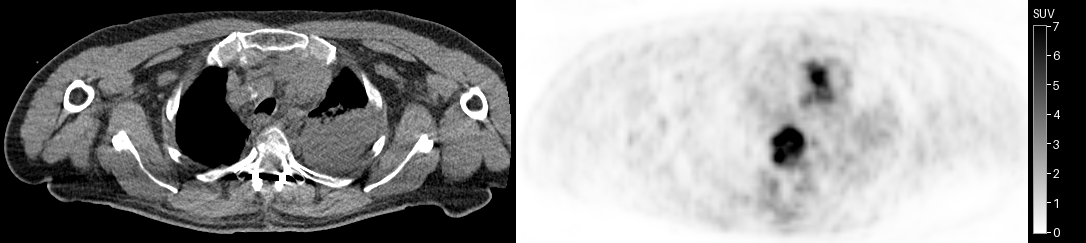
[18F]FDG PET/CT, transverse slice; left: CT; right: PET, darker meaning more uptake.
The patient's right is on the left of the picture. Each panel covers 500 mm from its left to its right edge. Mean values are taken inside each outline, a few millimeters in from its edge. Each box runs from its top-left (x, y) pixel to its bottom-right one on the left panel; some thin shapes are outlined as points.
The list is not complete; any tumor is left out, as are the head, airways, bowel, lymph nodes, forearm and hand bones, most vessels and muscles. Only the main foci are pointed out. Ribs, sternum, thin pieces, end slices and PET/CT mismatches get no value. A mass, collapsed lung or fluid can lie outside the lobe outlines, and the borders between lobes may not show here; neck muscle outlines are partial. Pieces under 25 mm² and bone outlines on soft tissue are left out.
Thoracic level.
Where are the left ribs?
At (320, 40) to (334, 63) and (365, 78) to (380, 107) and (372, 137) to (384, 156) and outline (292, 158) (316, 174) (337, 180) (351, 180) (337, 187) (318, 182) (298, 171) (291, 162).
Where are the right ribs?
At (206, 38) to (227, 67) and (166, 94) to (179, 120) and (169, 148) to (180, 162) and outline (248, 156) (248, 160) (237, 171) (226, 171) (222, 176) (213, 180) (203, 180) (197, 176) (217, 169) (230, 168).
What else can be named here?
Right scapula: outline (121, 130) (127, 134) (145, 169) (156, 179) (176, 188) (175, 193) (153, 181) (140, 168) (131, 152) (115, 148) (113, 136); SUVmean about 0.9
Vertebrae (parts of two levels): (258, 128) to (289, 156) and (242, 154) to (263, 170) and (281, 157) to (294, 173); overlapped by the focus
Sternum: (240, 29) to (307, 50)
Left scapula: outline (423, 134) (432, 139) (432, 145) (427, 152) (413, 154) (392, 177) (369, 190) (366, 189) (394, 171); SUVmean about 1.0
Left upper lobe: (335, 69) to (365, 106)
Right deep back muscles: (224, 181) to (263, 210); SUVmean about 1.4 outside the focus
Left humerus: (460, 87) to (487, 119); SUVmean about 0.6
Right upper lobe: (177, 69) to (244, 167); SUVmean about 0.5
Right humerus: (64, 80) to (93, 112); SUVmean about 0.5
Left deep back muscles: (277, 186) to (313, 210); SUVmean about 1.3
Right clavicle: (241, 54) to (246, 62)
A focus of increased uptake lies at the edge of the spine, at (253, 117) to (292, 171); peak over SUV 7, where the scale ends. There is a focus of increased uptake in the chest, left of the midline (peak over SUV 7, where the scale ends), at (283, 59) to (321, 113). There is a focus of increased uptake in the chest, left of the midline (peak SUV 3.3 in this picture), at (294, 138) to (301, 146). Focal uptake in the chest, near the midline, next to the right deep back muscles, at (252, 179) to (262, 196): peak SUV 3.3 in this picture. There is a focus of increased uptake in the chest, near the midline, next to the left deep back muscles (peak SUV 3.0 in this picture), at (280, 186) to (288, 191). Focal uptake in the chest, near the midline, at (266, 212) to (278, 218): peak SUV 2.8 in this picture.